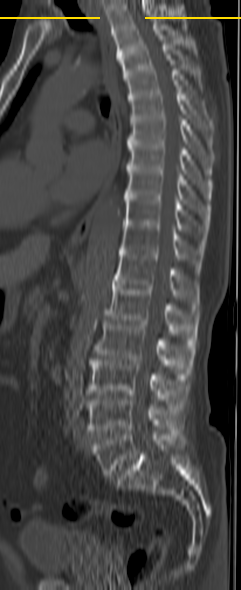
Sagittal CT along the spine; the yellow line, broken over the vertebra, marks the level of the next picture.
The line crosses the T2 vertebral body.
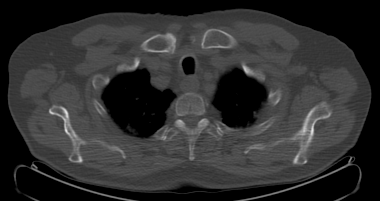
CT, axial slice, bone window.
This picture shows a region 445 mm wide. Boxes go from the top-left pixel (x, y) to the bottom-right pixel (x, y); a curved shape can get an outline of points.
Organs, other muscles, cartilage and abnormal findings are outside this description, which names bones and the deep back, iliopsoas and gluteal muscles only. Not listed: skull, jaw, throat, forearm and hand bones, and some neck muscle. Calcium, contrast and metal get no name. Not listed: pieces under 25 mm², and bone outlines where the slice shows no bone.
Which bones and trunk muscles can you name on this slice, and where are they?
T2 vertebra: (176, 93) to (204, 115) and outline (205, 125) (193, 144) (193, 158) (190, 159) (188, 135) (177, 126) (195, 129). The part of T3 is at (207, 126) to (220, 139) and (164, 129) to (176, 140) and (198, 119) to (207, 126) and (175, 120) to (184, 126). The left 1st rib is at (242, 65) to (263, 80). Left 2nd rib at (268, 91) to (280, 105). Left 3rd rib at (246, 119) to (272, 135) and (217, 123) to (236, 134). The right 1st rib is at (117, 58) to (138, 71). The right 2nd rib is at (93, 75) to (108, 89). The right 3rd rib is at (94, 100) to (105, 116) and (155, 131) to (162, 139). The left clavicle is at (201, 29) to (237, 48). Right clavicle: (139, 34) to (175, 52). Left scapula at outline (320, 102) (326, 102) (332, 108) (332, 114) (314, 124) (313, 140) (304, 163) (293, 162) (299, 148) (296, 141) (283, 141) (262, 149) (248, 150) (255, 144) (267, 144) (277, 138) (290, 136) (300, 127) (310, 108). Right scapula at outline (55, 103) (67, 109) (72, 125) (79, 135) (85, 139) (97, 138) (114, 145) (122, 151) (123, 156) (118, 151) (99, 144) (86, 143) (79, 148) (82, 161) (70, 160) (71, 144) (64, 132) (63, 121) (49, 113) (50, 107). The left deep back muscles are at (197, 134) to (221, 158). The right deep back muscles are at (160, 134) to (186, 158).